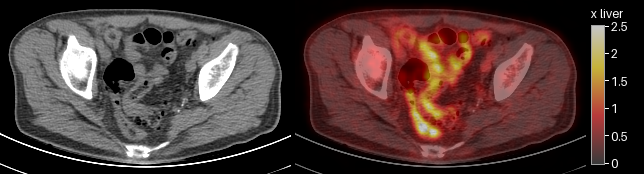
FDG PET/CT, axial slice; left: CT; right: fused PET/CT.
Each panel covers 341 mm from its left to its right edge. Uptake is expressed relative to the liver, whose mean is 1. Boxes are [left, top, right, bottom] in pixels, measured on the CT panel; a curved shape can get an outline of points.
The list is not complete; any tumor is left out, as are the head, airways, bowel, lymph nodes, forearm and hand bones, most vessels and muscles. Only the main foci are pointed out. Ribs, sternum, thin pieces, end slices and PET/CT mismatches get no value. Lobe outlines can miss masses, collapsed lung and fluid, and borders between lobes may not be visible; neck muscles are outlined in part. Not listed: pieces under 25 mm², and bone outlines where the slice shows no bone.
Pelvis.
| Structure | Location | Uptake |
|---|---|---|
| left external iliac artery | [191, 52, 195, 59] | - |
| right external iliac artery | [96, 37, 102, 46] | - |
| left external iliac vein | [185, 59, 194, 71] | - |
| right external iliac vein | [100, 46, 109, 61] | - |
| left gluteus maximus | [176, 109, 259, 149] | mean uptake 0.3 times the liver's |
| right gluteus maximus | outline 28,87 66,107 83,124 111,139 115,148 106,149 85,144 41,124 29,103 | mean uptake 0.3 times the liver's |
| left gluteus medius | [214, 51, 271, 112] | mean uptake 0.3 times the liver's |
| right gluteus medius | [15, 37, 52, 95] | mean uptake 0.3 times the liver's |
| left gluteus minimus | outline 247,49 255,51 247,74 227,94 220,96 242,53 | mean uptake 0.3 times the liver's |
| right gluteus minimus | [41, 38, 66, 87] | mean uptake 0.4 times the liver's |
| left iliopsoas | [195, 32, 242, 64] | mean uptake 0.3 times the liver's |
| right iliopsoas | [57, 22, 96, 49] | mean uptake 0.5 times the liver's |
| left ilium | [199, 44, 237, 100] | mean uptake 0.5 times the liver's |
| right ilium and acetabulum | [61, 36, 95, 98] | mean uptake 0.7 times the liver's |
| coccyx or lowest sacrum | [125, 142, 167, 156] | - |
Further areas of uptake in the abdomen or pelvis: [119, 112, 141, 135] and [131, 104, 136, 108]; brightest of these: peak above 2.5 times the liver's mean, the top of the scale.